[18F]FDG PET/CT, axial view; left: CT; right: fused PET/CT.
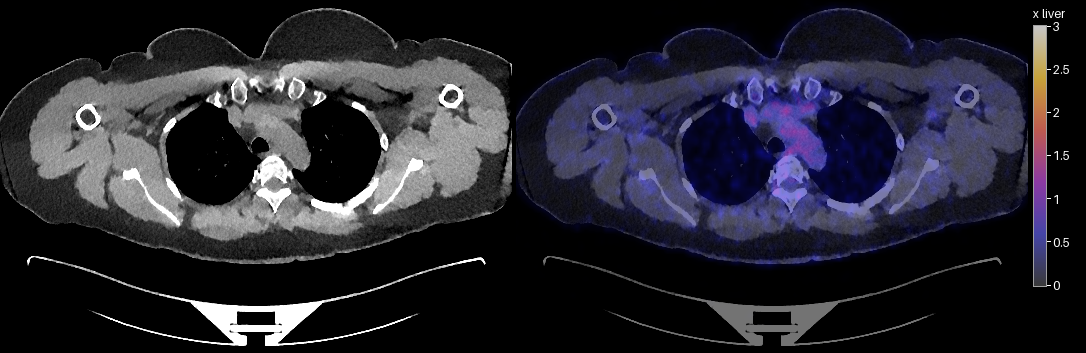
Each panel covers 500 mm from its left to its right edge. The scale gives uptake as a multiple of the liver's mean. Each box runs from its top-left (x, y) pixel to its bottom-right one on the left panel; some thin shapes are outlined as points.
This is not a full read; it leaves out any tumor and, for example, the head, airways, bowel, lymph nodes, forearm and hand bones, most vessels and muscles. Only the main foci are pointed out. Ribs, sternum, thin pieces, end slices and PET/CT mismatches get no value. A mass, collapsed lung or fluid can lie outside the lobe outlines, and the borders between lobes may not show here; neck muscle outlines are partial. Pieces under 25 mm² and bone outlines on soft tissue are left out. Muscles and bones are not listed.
The slice passes through the chest.
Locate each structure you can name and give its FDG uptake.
The lower lobe of the left lung is at (313, 194) to (352, 203). Upper lobe of the left lung, (295, 99) to (381, 197), about 0.2 x liver. Upper lobe of the right lung (166, 103) to (260, 204): about 0.2 x liver. Aorta, (258, 115) to (309, 169), about 0.8 x liver.